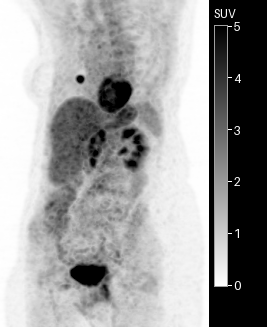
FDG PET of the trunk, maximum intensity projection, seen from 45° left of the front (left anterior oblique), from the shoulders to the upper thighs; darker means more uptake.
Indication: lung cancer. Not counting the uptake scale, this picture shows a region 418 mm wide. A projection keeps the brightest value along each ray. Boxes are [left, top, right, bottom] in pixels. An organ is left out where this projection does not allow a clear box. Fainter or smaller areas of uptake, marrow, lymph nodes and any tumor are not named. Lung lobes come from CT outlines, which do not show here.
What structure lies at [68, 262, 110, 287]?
Bladder, peak above the display maximum of SUV 5.
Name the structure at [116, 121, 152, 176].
Left kidney, peak above the display maximum of SUV 5.
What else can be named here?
Spleen: [130, 99, 162, 141]; around SUV 2.0 as projected
Right kidney: [83, 128, 109, 173]; peak above the display maximum of SUV 5
Heart: [79, 64, 133, 119]; peak above the display maximum of SUV 5
Liver: [46, 97, 118, 194]; around SUV 3.1 as projected
A focus of increased uptake lies in the right lung field, in or next to the lower lobe of the right lung, at [75, 75, 83, 83]; peak above the display maximum of SUV 5.
Further areas of uptake project over the abdomen or pelvis at [101, 284, 108, 291]; SUV up to 4.9 here.